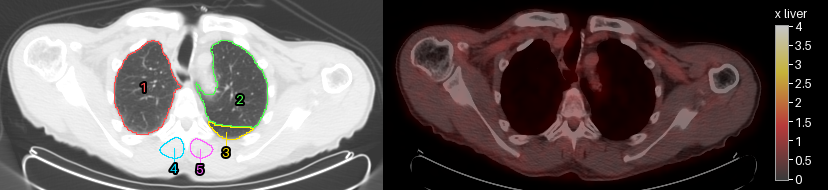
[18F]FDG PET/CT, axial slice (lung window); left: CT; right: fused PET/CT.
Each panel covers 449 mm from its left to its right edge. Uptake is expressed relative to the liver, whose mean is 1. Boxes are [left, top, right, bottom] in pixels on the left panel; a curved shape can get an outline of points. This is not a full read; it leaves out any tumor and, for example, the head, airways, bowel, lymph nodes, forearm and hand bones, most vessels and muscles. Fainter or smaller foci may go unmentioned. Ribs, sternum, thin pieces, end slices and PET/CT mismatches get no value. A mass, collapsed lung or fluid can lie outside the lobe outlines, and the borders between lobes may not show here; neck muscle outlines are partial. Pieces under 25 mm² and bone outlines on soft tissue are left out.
Thoracic level.
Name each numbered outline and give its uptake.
1: right upper lobe, mean uptake 0.2 times the liver's
2: left upper lobe, mean uptake 0.2 times the liver's
3: left lower lobe
4: right deep back muscles, mean uptake 0.4 times the liver's
5: left deep back muscles, mean uptake 0.4 times the liver's
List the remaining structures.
Left clavicle: [204, 18, 247, 33]; mean uptake 0.2 times the liver's
Right clavicle: [127, 13, 176, 26]; mean uptake 0.2 times the liver's
Left humerus: [322, 63, 351, 93]; mean uptake 0.1 times the liver's
Right humerus: [24, 37, 67, 80]; mean uptake 0.2 times the liver's
Left scapula: outline 297,108 309,112 297,127 283,131 252,157 238,159 239,155 255,151 270,139
Right scapula: outline 71,66 88,107 105,130 130,155 116,148 93,118 80,105 69,101 58,88 57,81 and [71, 43, 79, 49]; mean uptake 0.3 times the liver's
Vertebrae (parts of two levels): [174, 92, 198, 117] and outline 177,122 184,132 187,132 195,122 207,138 195,135 188,141 186,147 185,141 177,135 162,140; mean uptake 0.5 times the liver's
Right ribs: [130, 40, 145, 51] and [112, 60, 120, 71] and [108, 92, 113, 103] and [153, 115, 174, 136] and [113, 120, 122, 130] and [123, 135, 143, 144]
Left ribs: [234, 39, 248, 49] and [258, 60, 266, 68] and [268, 86, 273, 96] and [263, 112, 271, 122] and [198, 118, 211, 134] and [242, 134, 258, 144]